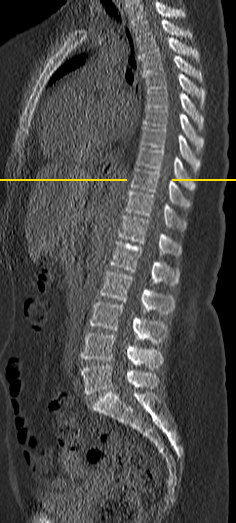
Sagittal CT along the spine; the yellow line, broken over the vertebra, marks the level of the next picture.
The line crosses the T10 vertebral body.
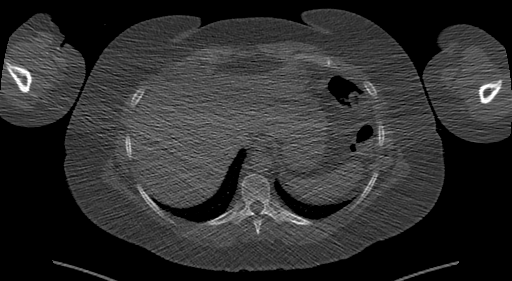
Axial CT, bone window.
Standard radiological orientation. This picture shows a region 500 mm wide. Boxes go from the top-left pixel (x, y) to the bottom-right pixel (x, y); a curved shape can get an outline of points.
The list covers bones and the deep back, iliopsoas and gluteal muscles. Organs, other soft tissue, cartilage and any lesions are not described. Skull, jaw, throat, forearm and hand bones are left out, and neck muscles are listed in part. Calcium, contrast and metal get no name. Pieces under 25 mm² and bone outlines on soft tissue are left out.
| Structure | Location |
|---|---|
| part of T9 | (254, 219) to (262, 232) |
| T10 vertebra | (234, 174) to (282, 223) |
| left 6th rib | (326, 59) to (337, 67) |
| left 7th rib | (365, 82) to (376, 98) |
| left 8th rib | (378, 125) to (384, 144) |
| left 9th rib | (351, 173) to (376, 209) |
| left 10th rib | (272, 201) to (310, 224) |
| right 7th rib | (131, 90) to (142, 106) |
| right 8th rib | (126, 136) to (131, 157) |
| right 9th rib | (138, 185) to (176, 224) |
| right 10th rib | (209, 203) to (241, 224) |
| left humerus | (478, 79) to (502, 103) |
| right humerus | (6, 61) to (32, 92) |
| left deep back muscles | (261, 219) to (307, 241) |
| right deep back muscles | (209, 221) to (253, 243) |